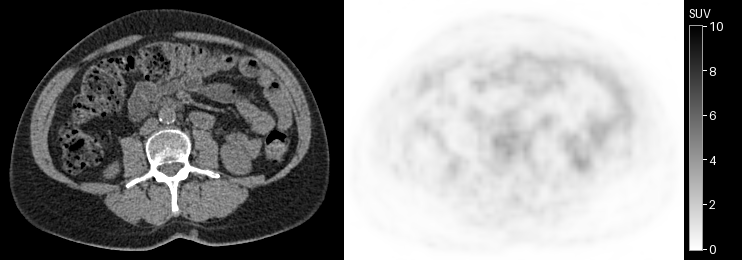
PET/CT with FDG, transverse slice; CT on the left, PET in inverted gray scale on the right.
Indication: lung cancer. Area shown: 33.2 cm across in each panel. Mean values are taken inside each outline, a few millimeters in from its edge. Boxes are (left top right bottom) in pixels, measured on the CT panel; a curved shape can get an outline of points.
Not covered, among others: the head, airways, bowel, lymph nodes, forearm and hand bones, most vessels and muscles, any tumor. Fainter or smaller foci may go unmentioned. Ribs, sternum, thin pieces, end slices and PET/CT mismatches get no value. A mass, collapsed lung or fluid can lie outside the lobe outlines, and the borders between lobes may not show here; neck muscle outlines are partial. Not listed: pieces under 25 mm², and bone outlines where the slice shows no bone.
The slice passes through the abdomen.
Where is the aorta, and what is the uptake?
At (158 107 176 123); SUVmean 2.2.
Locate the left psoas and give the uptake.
At (193 130 217 166); SUVmean 0.9.
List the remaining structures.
Right kidney: (104 163 117 177)
Right psoas: (123 138 143 176); SUVmean 1.0
Right deep back muscles: (110 184 169 222); SUVmean 0.8
Left deep back muscles: (180 178 242 219); SUVmean 0.8
Left kidney: (221 144 251 174); SUVmean 2.8
Inferior vena cava: (146 118 157 129)
Vertebra: outline 169,129 179,129 189,138 191,143 186,163 190,167 219,175 212,177 190,169 177,183 177,211 172,209 172,192 163,180 149,176 127,186 152,169 146,153 147,140 160,130; SUVmean 2.6